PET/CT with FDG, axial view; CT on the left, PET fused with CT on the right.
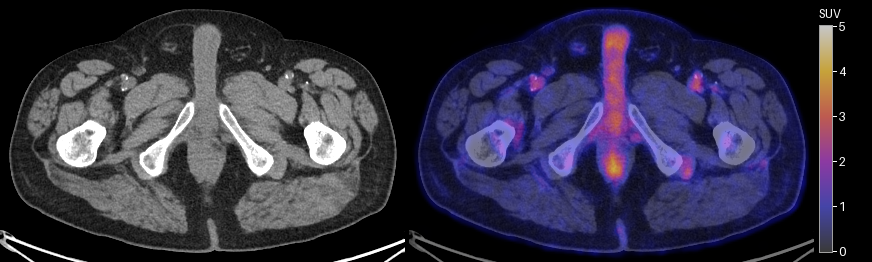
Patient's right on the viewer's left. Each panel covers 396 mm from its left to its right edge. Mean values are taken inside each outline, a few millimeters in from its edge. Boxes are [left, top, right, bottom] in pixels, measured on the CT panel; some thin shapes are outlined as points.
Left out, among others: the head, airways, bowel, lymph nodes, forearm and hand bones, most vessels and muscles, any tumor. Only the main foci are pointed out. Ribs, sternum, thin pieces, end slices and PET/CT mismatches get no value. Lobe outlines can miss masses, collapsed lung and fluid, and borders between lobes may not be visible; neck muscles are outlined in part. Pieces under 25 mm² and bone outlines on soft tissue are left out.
The slice passes through the pelvis.
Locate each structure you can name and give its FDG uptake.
Structures:
Left gluteus maximus: [239, 174, 355, 230]; SUVmean about 0.6
Right gluteus maximus: [55, 172, 184, 230]; SUVmean about 0.6
Left iliopsoas: [302, 95, 318, 118]; SUVmean about 0.6
Right iliopsoas: [90, 90, 109, 119]; SUVmean about 0.6
Left inferior pubic (ischiopubic) ramus and ischium: outline 220,104 229,109 243,132 271,156 272,164 265,173 258,175 250,168 243,149 219,115; SUVmean about 0.9
Right inferior pubic (ischiopubic) ramus and ischium: outline 188,103 193,105 191,118 166,147 160,172 150,175 142,167 140,155 170,133; SUVmean about 1.1
Left femur: [304, 121, 345, 164]; SUVmean about 0.8
Right femur: [56, 120, 105, 166]; SUVmean about 0.7